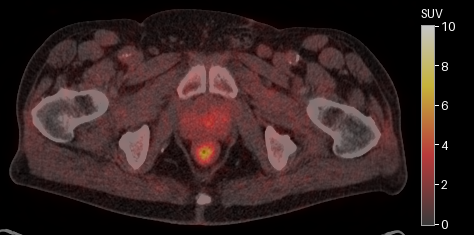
FDG PET/CT, transverse slice; fused image.
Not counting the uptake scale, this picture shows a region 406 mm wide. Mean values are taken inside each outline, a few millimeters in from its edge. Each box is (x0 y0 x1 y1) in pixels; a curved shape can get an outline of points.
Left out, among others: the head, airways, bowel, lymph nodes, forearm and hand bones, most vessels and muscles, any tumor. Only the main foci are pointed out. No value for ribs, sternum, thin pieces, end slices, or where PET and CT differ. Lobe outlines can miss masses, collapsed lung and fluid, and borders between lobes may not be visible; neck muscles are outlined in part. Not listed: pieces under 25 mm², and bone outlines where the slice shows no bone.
Pelvic level.
Left femoral artery: (287 52 298 63). The right femoral artery is at (121 47 132 57). The left femoral vein is at (275 54 284 65). Right femoral vein at (133 52 141 60). The left gluteus maximus is at (224 155 391 203), mean SUV 0.7. Right gluteus maximus, (27 140 183 202), mean SUV 0.8. Left iliopsoas muscle (307 63 335 93): mean SUV 0.9. The right iliopsoas muscle is at (87 60 115 83), mean SUV 0.9. The left ischium is at (265 126 295 170), mean SUV 1.1. Left pubis, (210 63 237 99), mean SUV 1.4. Right ischium (119 126 149 168): mean SUV 1.0. Right pubis, (178 64 204 99), mean SUV 1.5. The coccyx or lowest sacrum is at (196 194 209 203). Left femur, (306 97 380 158), mean SUV 0.4. The right femur is at (31 88 108 142), mean SUV 0.5.
There is increased uptake outside the named organs at (198 146 212 160) (SUV up to 6.4 here).